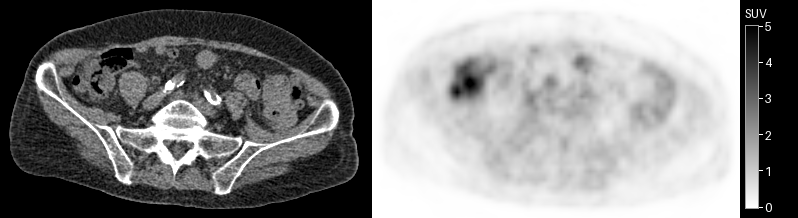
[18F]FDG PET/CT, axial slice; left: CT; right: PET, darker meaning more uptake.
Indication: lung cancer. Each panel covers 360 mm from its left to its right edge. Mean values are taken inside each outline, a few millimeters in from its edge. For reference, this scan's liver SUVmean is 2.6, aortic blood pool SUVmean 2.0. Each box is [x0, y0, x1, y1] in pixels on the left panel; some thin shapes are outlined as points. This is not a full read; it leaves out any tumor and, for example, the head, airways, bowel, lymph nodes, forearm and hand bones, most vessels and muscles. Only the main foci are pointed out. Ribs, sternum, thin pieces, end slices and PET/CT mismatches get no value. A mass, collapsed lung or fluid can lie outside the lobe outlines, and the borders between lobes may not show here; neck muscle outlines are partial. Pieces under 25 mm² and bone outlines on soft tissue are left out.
Pelvis.
| Structure | Location | Uptake |
|---|---|---|
| left iliac artery | [205, 91, 221, 104] | - |
| right iliac artery | [160, 74, 184, 95] | - |
| left iliac vein | [192, 94, 217, 118] | - |
| right iliac vein | [143, 93, 161, 109] | - |
| left deep back muscles | [178, 165, 208, 189] | SUVmean 1.0 |
| right deep back muscles | [137, 161, 170, 187] | SUVmean 0.9 |
| left gluteus maximus | [242, 165, 288, 184] | SUVmean 0.5 |
| right gluteus maximus | [74, 145, 107, 169] | SUVmean 0.6 |
| left gluteus medius | [249, 133, 328, 170] | SUVmean 0.7 |
| right gluteus medius | outline 41,94 53,99 91,131 104,147 105,155 89,149 54,123 41,106 | SUVmean 0.8 |
| left iliacus | outline 311,113 310,124 304,130 276,140 254,140 246,132 249,122 266,130 287,130 | SUVmean 0.9 |
| left psoas | [226, 91, 247, 115] | SUVmean 0.8 |
| right psoas | [118, 73, 147, 104] | SUVmean 1.3 |
| right iliacus | outline 66,93 80,104 107,111 116,118 110,123 101,123 89,118 69,103 | SUVmean 1.1 |
| left ilium | outline 326,97 330,97 338,108 338,121 330,130 260,150 245,164 227,193 215,193 212,174 236,156 246,141 271,144 301,133 309,126 | SUVmean 1.0 |
| right ilium | outline 45,60 53,60 57,83 68,103 95,124 107,125 114,131 117,143 133,162 130,183 123,183 115,176 114,164 97,133 38,87 35,74 | SUVmean 1.1 |
| sacrum | [115, 120, 241, 175] | SUVmean 1.2 |
| vertebra | [154, 100, 205, 124] | SUVmean 1.6 |
There is also increased uptake at [92, 76, 104, 91] and [82, 87, 88, 94] (highest among them: peak above SUV 5, the top of the scale), outside the named organs.